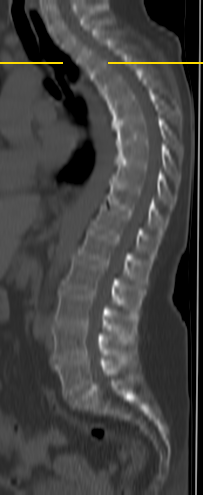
The yellow line on this side view shows where the following axial slice lies.
The line crosses the T4 vertebral body.
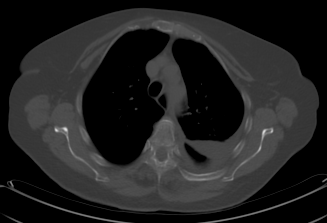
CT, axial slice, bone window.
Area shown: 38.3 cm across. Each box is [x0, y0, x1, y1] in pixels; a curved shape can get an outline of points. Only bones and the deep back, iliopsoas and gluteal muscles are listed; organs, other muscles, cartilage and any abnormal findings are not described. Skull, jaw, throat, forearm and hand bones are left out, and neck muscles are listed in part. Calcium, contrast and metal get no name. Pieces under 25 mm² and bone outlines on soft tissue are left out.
On this slice:
- Part of T3: [161, 119, 170, 122]
- T4 vertebra: [151, 124, 173, 146]
- Part of T5: outline 151,146 156,147 155,157 158,161 163,162 167,157 168,149 171,149 177,163 174,166 166,166 159,178 157,169 152,164 143,161 143,157 150,151
- Left 2nd rib: [199, 38, 228, 72]
- Left 3rd rib: [242, 94, 250, 107]
- Left 4th rib: [245, 119, 251, 132]
- Left 5th rib: [233, 142, 243, 156] and [174, 145, 180, 156]
- Left 6th rib: [180, 169, 218, 180]
- Right 3rd rib: [77, 95, 81, 114]
- Right 4th rib: [80, 128, 89, 144]
- Right 5th rib: [92, 154, 107, 165] and [146, 141, 150, 148]
- Sternum: [154, 20, 175, 32]
- Left scapula: outline 269,127 273,130 264,136 259,151 235,171 232,179 223,180 222,178 224,176 230,175 245,159 257,150 261,141 262,130
- Right scapula: outline 63,125 68,129 68,139 72,150 100,174 105,175 108,178 107,180 96,179 93,170 73,155 65,135 55,130 55,126
- Left deep back muscles: [163, 169, 184, 188]
- Right deep back muscles: [135, 165, 155, 184]